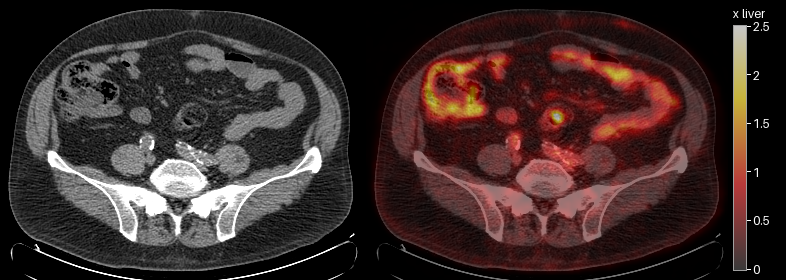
PET/CT with FDG, axial slice; left: CT; right: fused PET/CT.
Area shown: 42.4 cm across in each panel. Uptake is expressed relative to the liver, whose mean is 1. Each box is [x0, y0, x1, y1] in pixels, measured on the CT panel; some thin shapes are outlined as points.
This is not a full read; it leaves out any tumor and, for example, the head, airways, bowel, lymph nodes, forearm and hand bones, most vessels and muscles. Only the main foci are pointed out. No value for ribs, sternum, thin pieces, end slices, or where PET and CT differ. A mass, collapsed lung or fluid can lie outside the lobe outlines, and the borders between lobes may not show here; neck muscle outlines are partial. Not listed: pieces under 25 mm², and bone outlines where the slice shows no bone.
Pelvic level.
Anatomy and uptake:
Left iliac artery: outline 180,141 212,156 215,162 207,164 201,161 195,155 178,147 177,144
Right iliac artery: [140, 133, 154, 150]
Left iliac vein: outline 178,148 188,152 206,164 206,170 201,170 194,162 180,155
Right iliac vein: [145, 153, 154, 164]
Left paraspinal muscles: [183, 220, 213, 246]; about 0.3 x liver
Right paraspinal muscles: [140, 216, 172, 244]; about 0.3 x liver
Left gluteus medius: [239, 171, 311, 226]; about 0.2 x liver
Right gluteus medius: [52, 172, 115, 223]; about 0.3 x liver
Left psoas muscle: [215, 145, 246, 173]; about 0.3 x liver
Left iliopsoas muscle: [241, 169, 274, 184]
Right psoas muscle: [112, 146, 144, 173]; about 0.3 x liver
Right iliacus muscle: [81, 167, 113, 181]
Left iliac bone: outline 314,147 320,157 320,166 316,172 305,170 276,179 254,190 237,212 233,236 222,241 218,239 216,225 219,214 228,204 237,186 251,186 290,172; about 0.3 x liver
Right iliac bone: outline 49,151 53,151 70,168 99,182 122,188 136,218 135,240 129,239 120,231 118,215 109,198 77,174 52,166 48,160; about 0.4 x liver
Sacrum: [192, 186, 234, 213] and [122, 186, 165, 210] and [173, 216, 180, 225]; about 0.4 x liver
Vertebra: [151, 160, 205, 189] and [195, 210, 203, 215]; about 0.5 x liver
Further areas of uptake in the abdomen or pelvis: [187, 113, 194, 120]; peak above the display maximum of 2.5 x liver.